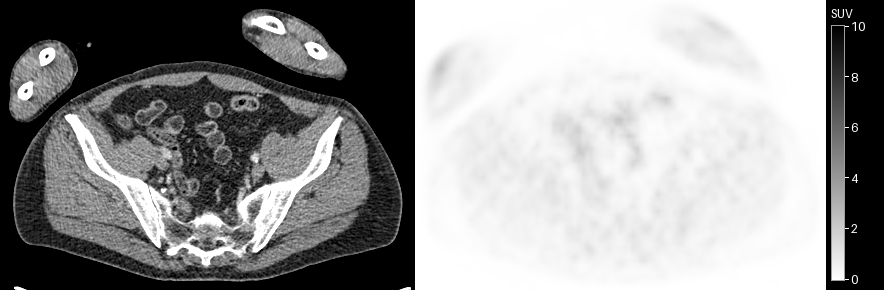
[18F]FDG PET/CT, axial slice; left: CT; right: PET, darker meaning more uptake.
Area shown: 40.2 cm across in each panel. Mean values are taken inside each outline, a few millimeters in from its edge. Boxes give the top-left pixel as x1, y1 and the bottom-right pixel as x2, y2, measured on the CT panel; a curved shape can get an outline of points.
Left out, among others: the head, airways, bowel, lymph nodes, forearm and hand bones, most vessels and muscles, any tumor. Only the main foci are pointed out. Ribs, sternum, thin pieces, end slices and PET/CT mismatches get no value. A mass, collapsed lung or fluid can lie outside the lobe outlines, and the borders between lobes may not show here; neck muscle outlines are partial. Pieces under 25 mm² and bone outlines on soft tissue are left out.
Pelvic level.
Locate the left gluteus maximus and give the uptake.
Outline 339,218 351,219 342,232 289,253 268,266 256,266 255,261 261,254 290,234 311,230; SUVmean 0.5.
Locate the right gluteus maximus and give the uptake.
Outline 52,214 115,228 139,241 148,242 158,251 163,263 155,266 58,229 52,223; SUVmean 0.4.
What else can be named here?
Right gluteus medius: x1=45 y1=139 x2=135 y2=224; SUVmean 0.6
Right ilium: outline 67,114 77,116 105,161 148,187 160,228 158,244 147,235 125,194 87,164 78,136 65,118; SUVmean 0.8
Right iliac vein: x1=156 y1=156 x2=168 y2=169
Sacrum: x1=150 y1=187 x2=268 y2=264; SUVmean 0.7
Right iliopsoas: x1=87 y1=121 x2=154 y2=176; SUVmean 0.6
Left iliopsoas: x1=259 y1=114 x2=332 y2=180; SUVmean 0.6
Right gluteus minimus: outline 64,127 74,136 84,163 111,184 118,191 117,196 93,186 70,166 62,149 61,130; SUVmean 0.7
Left iliac vein: x1=252 y1=164 x2=263 y2=178
Left ilium: outline 338,117 342,120 332,139 331,155 325,169 294,194 271,237 260,249 253,250 259,216 269,198 267,188 297,176 309,164 316,145; SUVmean 0.8
Right iliac artery: x1=159 y1=147 x2=171 y2=158
Left deep back muscles: x1=216 y1=254 x2=235 y2=266
Left gluteus minimus: outline 343,127 349,128 355,136 337,173 326,183 304,192 306,185 329,164 336,131; SUVmean 0.7
Right deep back muscles: x1=175 y1=251 x2=198 y2=264; SUVmean 0.4
Left gluteus medius: outline 355,137 362,142 365,156 366,187 362,198 345,209 281,230 296,205 343,169 344,157; SUVmean 0.5
Left iliac artery: x1=250 y1=151 x2=258 y2=161